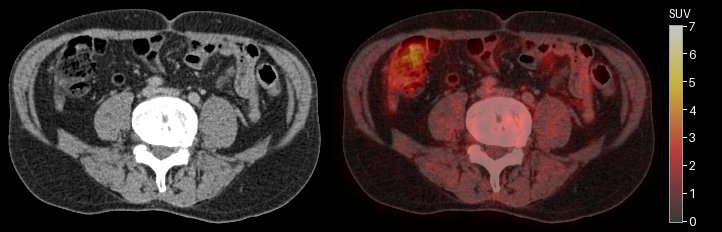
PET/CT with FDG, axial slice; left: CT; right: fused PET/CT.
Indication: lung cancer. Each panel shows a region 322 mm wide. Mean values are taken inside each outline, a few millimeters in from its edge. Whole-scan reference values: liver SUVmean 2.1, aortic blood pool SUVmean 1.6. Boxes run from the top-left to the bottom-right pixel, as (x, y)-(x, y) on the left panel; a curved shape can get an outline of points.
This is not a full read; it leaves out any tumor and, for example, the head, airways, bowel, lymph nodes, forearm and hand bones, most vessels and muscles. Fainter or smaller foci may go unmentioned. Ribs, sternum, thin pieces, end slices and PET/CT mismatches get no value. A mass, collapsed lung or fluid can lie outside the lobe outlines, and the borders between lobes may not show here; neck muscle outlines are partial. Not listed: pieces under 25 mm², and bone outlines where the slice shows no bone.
Abdominal level.
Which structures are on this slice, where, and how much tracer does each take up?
Anatomy and uptake:
Left common iliac artery: (188, 92)-(199, 104)
Right common iliac artery: (147, 76)-(162, 87)
Left common iliac vein: (159, 88)-(179, 96)
Right common iliac vein: (142, 86)-(155, 96)
Left paraspinal muscles: (170, 160)-(233, 204); mean SUV 1.0
Right paraspinal muscles: (85, 154)-(153, 199); mean SUV 1.0
Left psoas muscle: (200, 97)-(235, 145); mean SUV 1.3
Right psoas muscle: (96, 92)-(130, 138); mean SUV 1.2
Vertebrae (parts of two levels): (133, 99)-(196, 145) and (134, 146)-(144, 151) and outline (140, 151) (146, 151) (160, 162) (174, 154) (182, 154) (187, 159) (171, 165) (164, 172) (164, 190) (159, 190) (156, 171) (146, 162) (137, 161) (137, 152); mean SUV 1.6
Further areas of uptake in the abdomen or pelvis: (77, 53)-(83, 60); SUV up to 4.5 here.